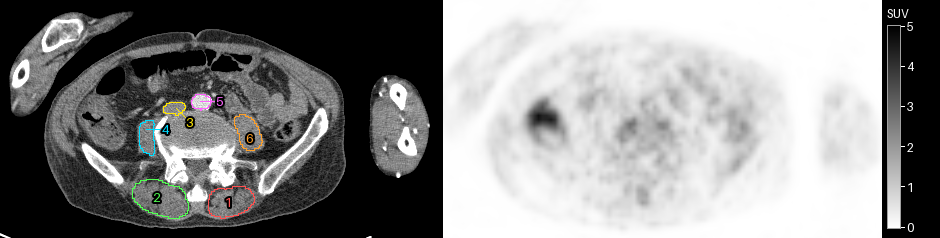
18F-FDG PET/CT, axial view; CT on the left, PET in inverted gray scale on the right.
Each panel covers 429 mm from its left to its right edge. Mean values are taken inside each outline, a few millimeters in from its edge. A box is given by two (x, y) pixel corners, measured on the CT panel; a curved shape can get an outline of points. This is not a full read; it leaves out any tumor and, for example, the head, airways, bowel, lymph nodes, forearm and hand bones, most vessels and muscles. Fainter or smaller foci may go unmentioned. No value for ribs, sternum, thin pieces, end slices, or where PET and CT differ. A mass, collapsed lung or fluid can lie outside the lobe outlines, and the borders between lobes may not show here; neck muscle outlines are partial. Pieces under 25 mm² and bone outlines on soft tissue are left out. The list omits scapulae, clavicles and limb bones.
Level of the iliac crests.
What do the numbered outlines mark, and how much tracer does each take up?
1: left deep back muscles, SUVmean 0.5
2: right deep back muscles, SUVmean 0.5
3: inferior vena cava
4: right psoas, SUVmean 0.6
5: aorta, SUVmean 1.4
6: left psoas, SUVmean 0.7
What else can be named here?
Left hip bone: outline (319, 108) (324, 108) (327, 116) (325, 132) (282, 174) (271, 192) (260, 193) (260, 176) (302, 138); SUVmean 0.8
Right hip bone: outline (82, 143) (87, 143) (118, 171) (122, 177) (121, 184) (109, 181) (91, 165) (83, 152); SUVmean 0.7
Vertebrae (parts of two levels): outline (163, 119) (158, 135) (169, 157) (174, 155) (171, 148) (208, 149) (224, 145) (222, 156) (233, 149) (231, 157) (254, 162) (256, 168) (237, 165) (233, 169) (233, 181) (226, 185) (225, 177) (216, 168) (209, 167) (211, 156) (182, 158) (184, 168) (179, 168) (170, 179) (166, 179) (166, 159) (155, 136) (155, 128) and (140, 162)-(148, 168) and (172, 171)-(187, 182) and (211, 171)-(225, 185) and (188, 185)-(207, 201); SUVmean 1.1
There is also increased uptake at (91, 113)-(111, 121) (peak SUV 4.7 in this picture), outside the named organs.